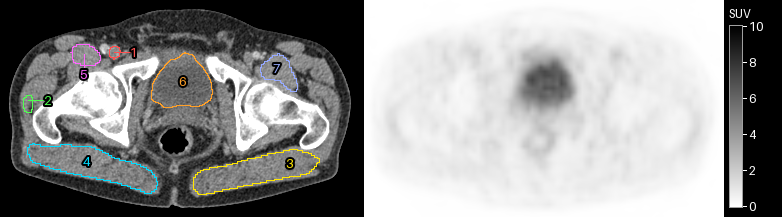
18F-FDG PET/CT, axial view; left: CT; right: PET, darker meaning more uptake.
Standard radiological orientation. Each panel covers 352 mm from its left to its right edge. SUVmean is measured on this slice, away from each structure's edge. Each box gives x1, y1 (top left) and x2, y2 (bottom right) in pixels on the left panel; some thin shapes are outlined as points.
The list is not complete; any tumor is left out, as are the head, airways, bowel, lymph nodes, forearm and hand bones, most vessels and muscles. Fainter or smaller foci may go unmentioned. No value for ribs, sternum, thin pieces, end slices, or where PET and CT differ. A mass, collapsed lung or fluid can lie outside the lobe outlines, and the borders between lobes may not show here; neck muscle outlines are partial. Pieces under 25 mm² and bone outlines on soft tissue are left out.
Pelvis.
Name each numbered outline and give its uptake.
1: right femoral vein
2: right gluteus medius
3: left gluteus maximus, mean SUV 0.8
4: right gluteus maximus, mean SUV 0.8
5: right iliopsoas muscle, mean SUV 1.1
6: bladder, SUV up to 7.2 here
7: left iliopsoas muscle, mean SUV 0.8
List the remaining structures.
Left femoral artery: x1=253 y1=52 x2=260 y2=59
Right femoral artery: x1=100 y1=44 x2=108 y2=52
Left femoral vein: x1=243 y1=52 x2=252 y2=63
Left acetabulum, superior pubic ramus and ischium: outline 209,55 249,78 240,106 263,121 266,132 248,148 237,146 237,120 233,108 235,84 231,79 221,82 210,74 204,63; mean SUV 1.1
Right acetabulum, superior pubic ramus and ischium: outline 152,57 159,58 156,71 132,86 126,123 128,145 124,145 96,129 90,121 111,113 126,94 120,78 112,72 113,67; mean SUV 1.1
Left femur: x1=244 y1=82 x2=328 y2=149; mean SUV 0.6
Right femur: x1=32 y1=71 x2=121 y2=143; mean SUV 0.6